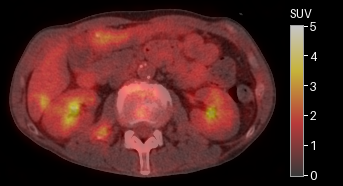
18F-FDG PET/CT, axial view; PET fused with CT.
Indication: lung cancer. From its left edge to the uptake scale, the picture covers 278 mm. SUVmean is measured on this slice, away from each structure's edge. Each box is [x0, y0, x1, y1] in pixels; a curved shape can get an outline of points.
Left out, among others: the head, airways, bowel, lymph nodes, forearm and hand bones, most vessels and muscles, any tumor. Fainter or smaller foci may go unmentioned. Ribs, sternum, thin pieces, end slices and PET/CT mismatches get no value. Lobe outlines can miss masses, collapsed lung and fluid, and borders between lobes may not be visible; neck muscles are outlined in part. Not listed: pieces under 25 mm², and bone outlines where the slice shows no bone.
The slice passes through the abdomen.
[{"structure": "gallbladder", "location": "[69, 35, 92, 69]", "uptake": "SUVmean 1.1"}, {"structure": "left kidney", "location": "[190, 87, 239, 139]", "uptake": "SUVmean 1.6"}, {"structure": "right kidney", "location": "[42, 89, 98, 135]", "uptake": "SUVmean 2.0"}, {"structure": "liver", "location": "[27, 38, 69, 119]", "uptake": "SUVmean 1.7"}, {"structure": "pancreas", "location": "[103, 52, 125, 66]"}, {"structure": "stomach", "location": "[96, 24, 157, 49]", "uptake": "SUVmean 1.9"}, {"structure": "aorta", "location": "[136, 63, 154, 77]"}, {"structure": "inferior vena cava", "location": "[109, 69, 128, 85]", "uptake": "SUVmean 0.9"}, {"structure": "left deep back muscles", "location": "[152, 140, 212, 172]", "uptake": "SUVmean 0.6"}, {"structure": "right deep back muscles", "location": "[72, 143, 137, 172]", "uptake": "SUVmean 0.6"}, {"structure": "left psoas", "location": "[173, 96, 188, 126]"}, {"structure": "right psoas", "location": "[99, 98, 112, 128]"}, {"structure": "vertebrae (parts of two levels)", "location": "[116, 83, 170, 124] and [122, 131, 132, 147] and [154, 131, 163, 145] and [130, 137, 156, 173]", "uptake": "SUVmean 1.8"}, {"structure": "right rib", "location": "[30, 124, 37, 132]"}, {"structure": "left rib", "location": "[247, 127, 254, 134]"}]